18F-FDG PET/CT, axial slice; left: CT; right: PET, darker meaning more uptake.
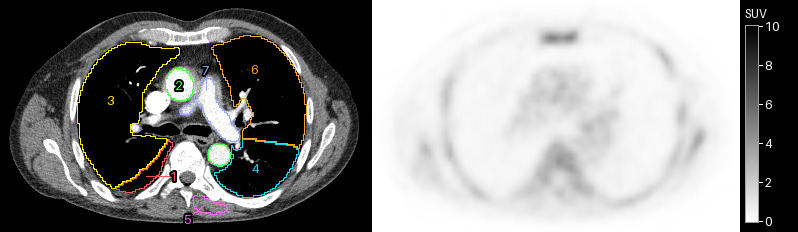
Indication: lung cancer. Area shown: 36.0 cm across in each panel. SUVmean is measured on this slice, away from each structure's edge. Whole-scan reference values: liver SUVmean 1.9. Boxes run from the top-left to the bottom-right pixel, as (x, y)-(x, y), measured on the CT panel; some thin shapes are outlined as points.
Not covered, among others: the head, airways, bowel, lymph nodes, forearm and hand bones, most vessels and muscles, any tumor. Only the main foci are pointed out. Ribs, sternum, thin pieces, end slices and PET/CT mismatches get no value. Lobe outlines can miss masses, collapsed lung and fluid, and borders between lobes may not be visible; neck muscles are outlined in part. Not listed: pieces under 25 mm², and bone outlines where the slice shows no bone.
Thoracic level.
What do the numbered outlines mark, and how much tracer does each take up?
1: right lower lobe
2: aorta, SUVmean about 1.6, below the liver
3: right upper lobe, SUVmean about 0.4, well below the liver
4: left lower lobe, SUVmean about 0.5, well below the liver
5: left deep back muscles, SUVmean about 1.1
6: left upper lobe, SUVmean about 0.3, well below the liver
7: pulmonary artery, SUVmean about 1.7, similar to the liver
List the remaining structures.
Right deep back muscles: (151, 193)-(184, 211); SUVmean about 1.1
Left scapula: outline (330, 124) (334, 126) (333, 135) (317, 160) (309, 166) (309, 162) (319, 149) (323, 132)
Right scapula: outline (46, 139) (51, 139) (56, 143) (69, 176) (85, 190) (85, 194) (68, 179) (59, 157) (46, 149) (44, 145)
Sternum: (167, 29)-(208, 44)
Vertebrae (parts of two levels): outline (183, 142) (195, 145) (201, 155) (204, 161) (202, 178) (218, 196) (216, 200) (191, 186) (196, 173) (189, 169) (178, 173) (181, 186) (174, 186) (162, 195) (173, 180) (171, 155) and (180, 190)-(192, 204)
Right ribs: (70, 81)-(79, 120) and (73, 141)-(82, 168) and outline (166, 166) (170, 175) (158, 191) (150, 197) (137, 199) (140, 193) (161, 176) and (93, 181)-(116, 200)
Left ribs: (282, 45)-(299, 74) and (307, 99)-(312, 123) and (297, 141)-(309, 171) and outline (207, 167) (215, 183) (229, 195) (242, 199) (261, 198) (274, 192) (279, 192) (278, 195) (262, 206) (243, 206) (225, 200) (205, 179)
A focus of increased uptake lies in the sternum, at (175, 36)-(188, 40); peak SUV 4.8 in this picture. There is a focus of increased uptake in the sternum (peak SUV 4.7 in this picture), at (191, 35)-(201, 39). Focal uptake in the chest, right of the midline, next to the spine and a right rib, at (168, 176)-(172, 181): peak SUV 3.0 in this picture. At the edge of a vertebra, degenerative change or muscle can take up FDG; infection, inflammation or a tumor can look the same.